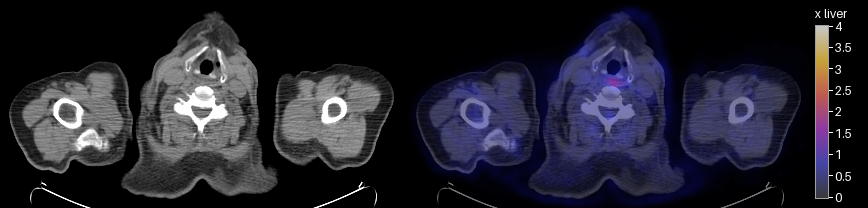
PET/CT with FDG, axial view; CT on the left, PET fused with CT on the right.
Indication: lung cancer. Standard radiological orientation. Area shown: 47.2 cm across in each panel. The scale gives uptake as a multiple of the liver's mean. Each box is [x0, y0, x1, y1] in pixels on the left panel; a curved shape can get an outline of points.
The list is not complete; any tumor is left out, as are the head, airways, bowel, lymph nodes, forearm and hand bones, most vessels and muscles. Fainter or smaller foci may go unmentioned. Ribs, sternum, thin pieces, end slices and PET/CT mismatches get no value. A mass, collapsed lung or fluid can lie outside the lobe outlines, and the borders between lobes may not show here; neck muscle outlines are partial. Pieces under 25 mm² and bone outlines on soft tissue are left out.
Level of the middle cervical spine.
The left deep back muscles (part) are at [207, 125, 223, 144], mean uptake 0.5 times the liver's. Right deep back muscles (part) [173, 125, 189, 142]: mean uptake 0.5 times the liver's. Left humerus, [322, 97, 346, 123], mean uptake 0.3 times the liver's. Right humerus, [54, 98, 82, 128], mean uptake 0.5 times the liver's. The right scapula is at [76, 130, 96, 148]. The cervical vertebrae (parts of two levels) are at [196, 87, 211, 94] and outline 193,93 203,101 214,97 214,104 223,104 226,112 223,117 209,119 201,132 191,116 175,110 178,98 187,102 188,95.